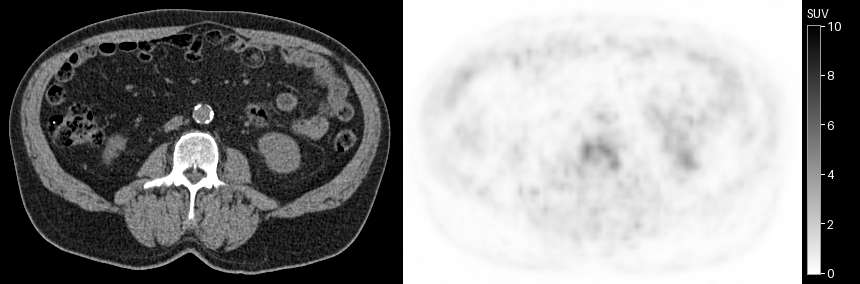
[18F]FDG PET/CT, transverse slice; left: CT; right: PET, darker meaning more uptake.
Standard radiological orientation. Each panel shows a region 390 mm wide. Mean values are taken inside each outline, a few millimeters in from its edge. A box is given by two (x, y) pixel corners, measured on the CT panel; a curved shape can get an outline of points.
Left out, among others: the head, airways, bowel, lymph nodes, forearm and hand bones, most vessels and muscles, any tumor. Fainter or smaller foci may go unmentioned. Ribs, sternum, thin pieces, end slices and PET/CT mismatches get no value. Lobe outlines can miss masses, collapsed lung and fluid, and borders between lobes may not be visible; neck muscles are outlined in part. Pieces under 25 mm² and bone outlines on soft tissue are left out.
The slice passes through the abdomen.
Anatomy and uptake:
- Left kidney: (259, 133)-(300, 172); mean SUV 2.3
- Right kidney: (104, 135)-(126, 160)
- Aorta: (193, 104)-(212, 123); mean SUV 1.5
- IVC: (165, 116)-(183, 129)
- Left paraspinal muscles: (199, 193)-(255, 246); mean SUV 1.0
- Right paraspinal muscles: (127, 190)-(187, 243); mean SUV 1.0
- Left psoas muscle: (224, 147)-(249, 182); mean SUV 0.9
- Right psoas muscle: (142, 146)-(167, 175); mean SUV 1.1
- Vertebra: outline (188, 133) (206, 133) (213, 139) (218, 153) (215, 175) (223, 183) (196, 189) (192, 217) (191, 193) (184, 183) (145, 186) (173, 171) (174, 147); mean SUV 3.0